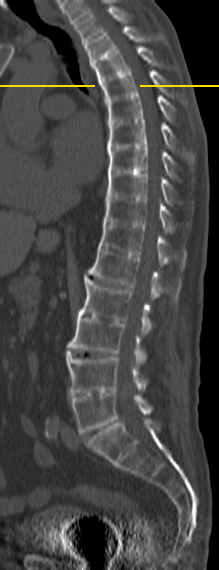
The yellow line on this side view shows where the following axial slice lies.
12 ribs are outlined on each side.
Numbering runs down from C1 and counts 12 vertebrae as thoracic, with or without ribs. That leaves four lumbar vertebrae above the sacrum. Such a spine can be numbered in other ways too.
The line crosses the T5 vertebral body.
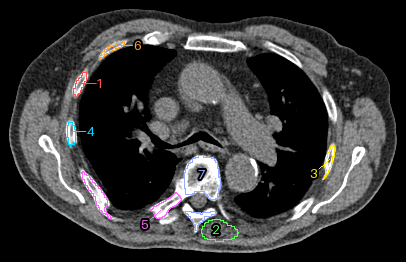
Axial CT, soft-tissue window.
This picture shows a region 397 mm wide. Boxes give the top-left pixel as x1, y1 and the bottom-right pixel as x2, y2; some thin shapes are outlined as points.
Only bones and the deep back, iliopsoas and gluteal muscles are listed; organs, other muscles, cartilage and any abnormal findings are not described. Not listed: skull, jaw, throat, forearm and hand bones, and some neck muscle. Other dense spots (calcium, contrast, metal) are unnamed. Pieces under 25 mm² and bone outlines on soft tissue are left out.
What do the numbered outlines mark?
1: right 4th rib
2: left deep back muscles
3: left 4th rib
4: right 5th rib
5: right 6th rib
6: right 3rd rib
7: T5 vertebra
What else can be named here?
Part of T6: x1=161 y1=211 x2=175 y2=222 and x1=184 y1=205 x2=191 y2=210
Left 2nd rib: x1=268 y1=43 x2=301 y2=67
Left 3rd rib: x1=324 y1=92 x2=335 y2=122
Left 5th rib: x1=289 y1=199 x2=312 y2=219
Sternum: x1=185 y1=35 x2=237 y2=51
Left scapula: outline 356,147 362,147 364,153 350,170 343,188 330,201 321,205 314,212 312,211 316,204 328,200 340,188 351,165 352,153
Right scapula: outline 43,135 49,137 59,155 60,172 64,182 79,192 83,201 60,180 56,157 45,151 39,143
Right deep back muscles: x1=155 y1=217 x2=191 y2=238